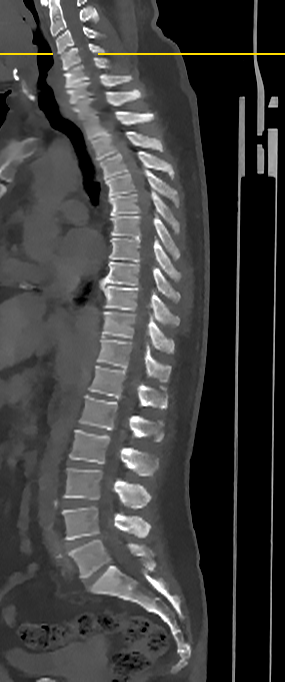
The yellow line on this side view shows where the following axial slice lies.
The slice is at C4.
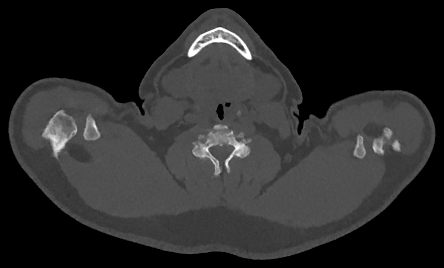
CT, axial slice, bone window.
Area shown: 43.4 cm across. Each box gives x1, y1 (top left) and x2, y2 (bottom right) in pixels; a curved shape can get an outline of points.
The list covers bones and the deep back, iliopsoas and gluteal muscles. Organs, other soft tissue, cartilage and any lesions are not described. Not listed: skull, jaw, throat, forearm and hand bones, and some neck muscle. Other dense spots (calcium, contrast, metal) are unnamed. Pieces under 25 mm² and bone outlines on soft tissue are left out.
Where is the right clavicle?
At x1=82 y1=114 x2=103 y2=139.
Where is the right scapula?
At x1=38 y1=109 x2=75 y2=165.
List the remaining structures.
Left scapula: x1=373 y1=128 x2=405 y2=162
Left clavicle: x1=348 y1=134 x2=367 y2=158
C4 vertebra: outline 218,129 230,129 234,137 244,134 252,142 247,144 236,139 235,145 208,147 207,153 217,163 217,174 213,178 213,163 191,155 191,149 195,147 191,142 and x1=230 y1=149 x2=249 y2=159